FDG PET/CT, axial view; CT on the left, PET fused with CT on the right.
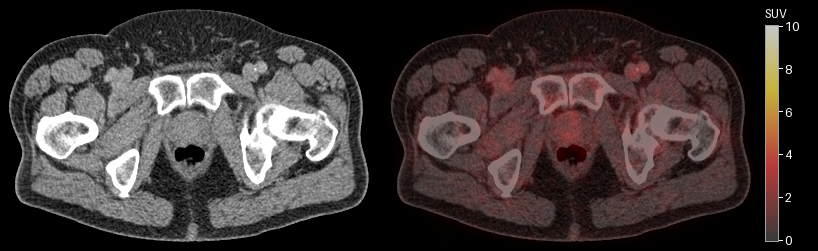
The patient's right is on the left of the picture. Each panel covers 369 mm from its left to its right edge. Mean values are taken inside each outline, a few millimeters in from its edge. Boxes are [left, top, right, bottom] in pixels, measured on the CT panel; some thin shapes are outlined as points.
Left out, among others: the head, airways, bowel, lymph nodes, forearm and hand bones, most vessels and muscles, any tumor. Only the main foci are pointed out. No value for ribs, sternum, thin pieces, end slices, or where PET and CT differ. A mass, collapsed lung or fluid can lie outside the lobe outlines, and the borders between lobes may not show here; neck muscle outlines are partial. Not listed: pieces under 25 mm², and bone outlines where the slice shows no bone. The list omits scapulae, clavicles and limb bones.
Pelvic level.
Structures:
Left iliac or femoral artery: [256, 61, 266, 72]
Right iliac or femoral artery: [109, 72, 114, 77]
Left iliac or femoral vein: [242, 64, 257, 80]
Right iliac or femoral vein: [116, 70, 129, 83]
Left gluteus maximus: outline 341,153 348,158 351,182 337,196 299,203 252,222 219,226 213,220 213,204 218,201 249,195 318,172; SUVmean about 0.6
Right gluteus maximus: [33, 160, 171, 223]; SUVmean about 0.6
Left iliopsoas: [267, 70, 306, 105]; SUVmean about 0.9
Right iliopsoas: [75, 87, 103, 114]; SUVmean about 0.8
Left hip bone: [239, 123, 275, 185] and [187, 73, 231, 109]; SUVmean about 1.0
Right hip bone: [149, 75, 185, 114] and [107, 149, 138, 196]; SUVmean about 1.0